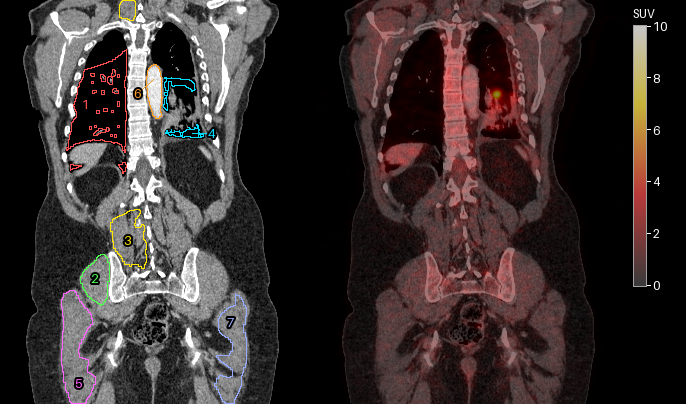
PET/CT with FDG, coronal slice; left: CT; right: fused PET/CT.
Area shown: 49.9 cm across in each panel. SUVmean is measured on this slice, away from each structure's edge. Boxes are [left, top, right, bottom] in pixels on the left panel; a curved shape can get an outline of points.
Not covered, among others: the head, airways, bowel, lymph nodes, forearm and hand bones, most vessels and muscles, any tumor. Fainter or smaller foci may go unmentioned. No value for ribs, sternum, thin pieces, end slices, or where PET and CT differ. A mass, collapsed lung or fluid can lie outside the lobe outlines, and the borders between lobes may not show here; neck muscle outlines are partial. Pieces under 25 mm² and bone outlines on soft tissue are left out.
The plane lies in the back part of the trunk.
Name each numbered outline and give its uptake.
1: right lower lobe, SUVmean 0.5, well below the liver
2: right gluteus medius, SUVmean 1.0
3: right deep back muscles, SUVmean 0.8
4: left lower lobe
5: right gluteus maximus, SUVmean 0.6
6: aorta, SUVmean 2.1, similar to the liver
7: left gluteus maximus, SUVmean 0.7
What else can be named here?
Liver: [69, 143, 105, 174]; SUVmean 2.2
Left upper lobe: [152, 22, 196, 81] and [164, 117, 168, 131]; SUVmean 0.6, well below the liver
Right upper lobe: [85, 29, 126, 68]; SUVmean 0.4, well below the liver
Spleen: [199, 145, 212, 161]
Left deep back muscles: [152, 194, 189, 264] and [143, 0, 162, 19]; SUVmean 0.8
Left gluteus medius: [197, 250, 226, 313]; SUVmean 0.9
Left ilium: [181, 247, 198, 301]; SUVmean 1.8
Left hip bone: outline 188,327 193,348 199,352 199,356 196,358 192,366 191,361 194,353 192,348 185,341 185,332
Right ilium: [108, 250, 125, 301]; SUVmean 1.7
Right hip bone: outline 119,330 121,334 121,341 112,355 112,358 116,364 115,366 112,364 107,355 108,353 112,352 113,348 115,347 115,340
Sacrum: [122, 270, 184, 297] and [157, 270, 164, 276]; SUVmean 1.6
Left clavicle: [207, 0, 228, 8]; SUVmean 0.8
Left humerus: [236, 4, 245, 14]
Left scapula: outline 224,19 226,19 228,25 228,31 224,39 223,55 228,77 228,88 220,108 216,111 215,107 222,88 222,41 213,22 220,22 and [230, 0, 243, 3]; SUVmean 1.1
Right scapula: outline 53,11 56,12 57,21 63,30 82,31 86,29 82,35 73,36 64,46 59,69 61,81 59,105 55,103 59,83 58,66 66,39 63,32 52,20 51,12
Vertebrae (parts of 17 levels): [138, 3, 142, 9] and [136, 12, 144, 21] and [121, 19, 139, 31] and [141, 21, 154, 31] and [130, 31, 135, 48] and [138, 31, 148, 49] and [129, 50, 146, 64] and [127, 64, 145, 77] and [127, 78, 144, 90] and [127, 92, 145, 105] and [127, 106, 148, 120] and [129, 121, 151, 136] and [129, 137, 153, 154] and [146, 156, 156, 167] and [129, 157, 138, 169] and [146, 175, 160, 201] and [130, 179, 143, 203] and [155, 195, 159, 202] and [133, 196, 137, 206] and [120, 203, 123, 206] and [143, 205, 151, 218] and [147, 226, 150, 238] and [149, 243, 153, 251] and [150, 256, 154, 268]; SUVmean 2.3
Right ribs: outline 115,21 119,21 120,26 110,26 109,28 104,28 103,30 97,33 99,27 and [124, 34, 129, 38] and [84, 40, 95, 49] and [128, 46, 129, 52] and [77, 57, 84, 64] and [74, 72, 79, 79] and [70, 86, 76, 95] and [68, 106, 74, 116] and [65, 125, 68, 135] and [62, 152, 65, 161] and [127, 162, 130, 169] and [66, 183, 70, 191]
Left ribs: [167, 12, 179, 21] and [156, 21, 160, 26] and [191, 36, 198, 45] and [151, 36, 153, 39] and [197, 48, 203, 56] and [200, 61, 205, 70] and [202, 72, 207, 80] and [202, 83, 208, 92] and [202, 96, 207, 106] and [205, 114, 210, 121] and [214, 135, 217, 146] and [156, 159, 159, 165] and [220, 169, 223, 181]
There is a focus of increased uptake in the chest, left of the midline (peak SUV 8.3 in this picture), at [173, 89, 185, 111]. A focus of increased uptake lies in the chest, left of the midline, at [194, 92, 199, 103]; peak SUV 3.7 in this picture. Focal uptake in the chest, near the midline, next to the spine and the right lower lobe, at [129, 77, 135, 78]: peak SUV 3.4 in this picture. At the edge of a vertebra, degenerative change or muscle can take up FDG; infection, inflammation or a tumor can look the same.